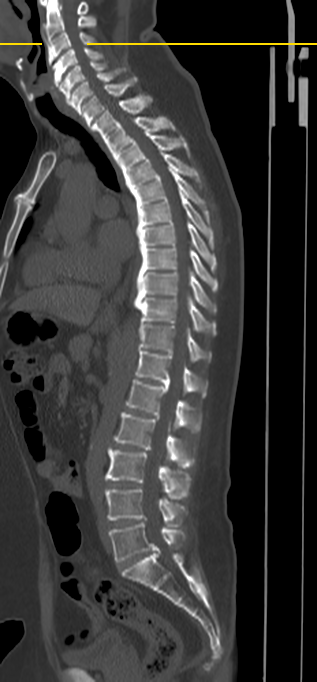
The yellow line on this side view shows where the following axial slice lies.
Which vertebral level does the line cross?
The line crosses the C3 vertebral body.
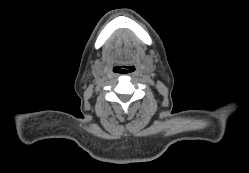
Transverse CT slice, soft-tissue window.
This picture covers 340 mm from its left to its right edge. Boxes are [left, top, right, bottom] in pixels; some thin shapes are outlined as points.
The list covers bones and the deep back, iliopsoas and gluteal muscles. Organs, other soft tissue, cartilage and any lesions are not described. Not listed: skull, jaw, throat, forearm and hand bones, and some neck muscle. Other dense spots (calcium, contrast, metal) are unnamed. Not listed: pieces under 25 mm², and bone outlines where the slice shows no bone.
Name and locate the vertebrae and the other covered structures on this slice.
| Structure | Location |
|---|---|
| C3 vertebra | outline 138,84 145,86 140,89 144,94 140,98 130,101 126,112 120,102 106,99 106,96 113,92 119,100 125,103 132,98 135,91 139,88 and [115, 76, 134, 93] and [104, 86, 110, 89] |